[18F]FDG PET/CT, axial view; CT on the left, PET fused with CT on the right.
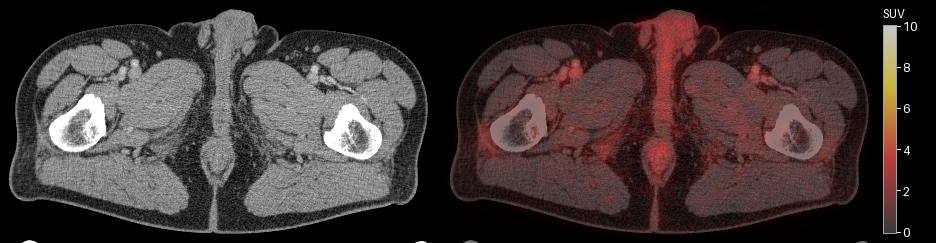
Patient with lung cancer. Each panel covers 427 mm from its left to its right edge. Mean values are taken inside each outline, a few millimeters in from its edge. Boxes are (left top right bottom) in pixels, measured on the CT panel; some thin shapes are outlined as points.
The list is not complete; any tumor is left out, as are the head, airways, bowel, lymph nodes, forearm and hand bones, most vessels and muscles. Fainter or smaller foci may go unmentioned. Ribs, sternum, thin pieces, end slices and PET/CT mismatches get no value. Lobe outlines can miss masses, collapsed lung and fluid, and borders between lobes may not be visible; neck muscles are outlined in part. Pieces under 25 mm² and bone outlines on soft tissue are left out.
Level of the upper thighs, below the pelvic bones.
| Structure | Location | Uptake |
|---|---|---|
| left gluteus maximus | (249 164 385 213) | mean SUV 0.7 |
| right gluteus maximus | (43 156 185 210) | mean SUV 0.7 |
| left iliopsoas muscle | (326 93 345 110) | mean SUV 1.0 |
| right iliopsoas muscle | (95 84 116 104) | mean SUV 1.1 |
| left femur | (324 104 381 159) | mean SUV 0.9 |
| right femur | (49 94 106 151) | mean SUV 0.8 |